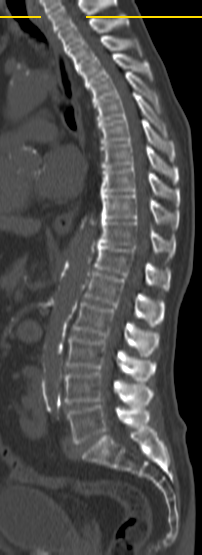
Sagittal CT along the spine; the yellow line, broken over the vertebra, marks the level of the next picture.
The line crosses the T1 vertebral body.
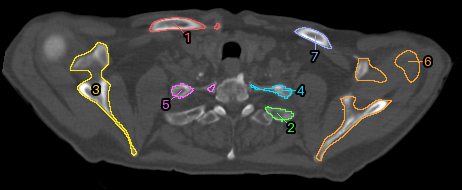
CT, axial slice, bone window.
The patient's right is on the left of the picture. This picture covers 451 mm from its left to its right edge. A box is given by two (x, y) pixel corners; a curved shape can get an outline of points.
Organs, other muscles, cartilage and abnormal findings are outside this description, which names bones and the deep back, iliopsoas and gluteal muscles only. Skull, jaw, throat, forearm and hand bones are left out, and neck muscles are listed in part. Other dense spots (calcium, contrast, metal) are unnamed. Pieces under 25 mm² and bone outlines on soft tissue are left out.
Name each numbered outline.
1: right clavicle
2: left 2nd rib
3: right scapula
4: left 1st rib
5: right 1st rib
6: left scapula
7: left clavicle
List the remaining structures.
T1 vertebra: (215, 76)-(248, 102) and (241, 111)-(250, 116)
Part of T2: (198, 106)-(225, 124) and (252, 109)-(271, 124) and (241, 105)-(253, 112) and (228, 149)-(234, 158)
Right 2nd rib: (166, 105)-(205, 124)
Right humerus: (41, 31)-(71, 65)
Left deep back muscles: (238, 122)-(271, 152)
Right deep back muscles: (195, 122)-(228, 152)